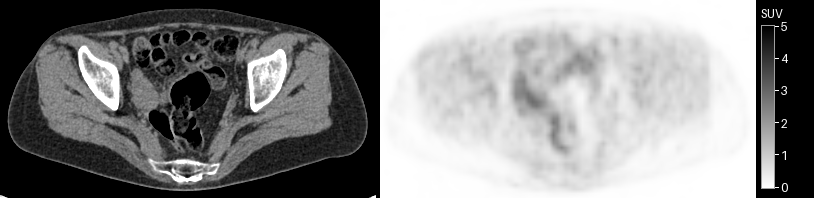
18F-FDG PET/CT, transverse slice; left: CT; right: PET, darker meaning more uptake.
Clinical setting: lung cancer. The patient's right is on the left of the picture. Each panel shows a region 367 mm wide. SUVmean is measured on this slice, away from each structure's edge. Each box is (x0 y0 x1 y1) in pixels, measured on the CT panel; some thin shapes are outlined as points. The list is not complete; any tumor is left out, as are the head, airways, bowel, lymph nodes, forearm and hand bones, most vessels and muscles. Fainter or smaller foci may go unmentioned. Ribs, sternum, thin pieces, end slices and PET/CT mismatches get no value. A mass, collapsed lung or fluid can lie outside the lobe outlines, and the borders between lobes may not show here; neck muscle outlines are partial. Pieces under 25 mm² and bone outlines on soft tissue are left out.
Pelvis.
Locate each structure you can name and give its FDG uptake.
Structures:
- Left external iliac or femoral artery: (251 37 259 47)
- Right external iliac or femoral artery: (109 40 117 47)
- Left external iliac vein: (237 46 247 61)
- Right external iliac vein: (118 46 128 61)
- Left gluteus maximus: outline 325,103 327,122 324,127 275,139 252,153 239,166 226,169 226,157 238,140 272,120; SUVmean about 0.5
- Right gluteus maximus: outline 46,108 107,126 127,137 141,151 150,169 138,169 104,145 58,132 46,118; SUVmean about 0.5
- Left gluteus medius: (266 56 327 116); SUVmean about 0.8
- Right gluteus medius: (38 59 87 113) and (92 113 104 119); SUVmean about 0.7
- Left gluteus minimus: outline 300,53 308,56 301,81 282,101 269,105 282,90; SUVmean about 0.8
- Right gluteus minimus: outline 60,53 67,54 74,72 94,94 97,102 80,95 61,78 57,65; SUVmean about 0.9
- Left iliopsoas: (249 34 296 58); SUVmean about 0.8
- Right iliopsoas: (69 36 119 64); SUVmean about 0.8
- Left ilium and acetabulum: (247 49 286 111); SUVmean about 1.1
- Right ilium: (78 46 119 109); SUVmean about 1.2
- Sacrum: (149 159 218 181); SUVmean about 0.8